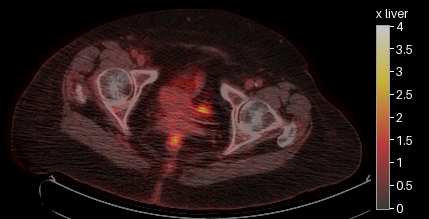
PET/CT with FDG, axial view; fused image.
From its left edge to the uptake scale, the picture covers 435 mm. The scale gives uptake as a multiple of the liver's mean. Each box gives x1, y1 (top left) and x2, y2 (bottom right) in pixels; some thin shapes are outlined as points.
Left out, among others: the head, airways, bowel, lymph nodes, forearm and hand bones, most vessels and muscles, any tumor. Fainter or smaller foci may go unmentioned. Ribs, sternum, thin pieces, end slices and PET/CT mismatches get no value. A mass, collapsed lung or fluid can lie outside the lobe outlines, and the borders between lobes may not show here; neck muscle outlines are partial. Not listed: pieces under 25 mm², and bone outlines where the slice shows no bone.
Pelvic level.
On this slice:
- Left femoral artery: x1=255 y1=79 x2=262 y2=87
- Right femoral artery: x1=131 y1=51 x2=137 y2=56
- Left femoral vein: x1=244 y1=80 x2=253 y2=89
- Right femoral vein: x1=136 y1=55 x2=144 y2=65
- Left gluteus maximus: x1=182 y1=149 x2=292 y2=185; mean uptake 0.3 times the liver's
- Right gluteus maximus: outline 67,105 115,136 143,161 144,166 133,169 119,165 68,134 63,125; mean uptake 0.3 times the liver's
- Right gluteus medius: x1=66 y1=59 x2=81 y2=97; mean uptake 0.5 times the liver's
- Right gluteus minimus: x1=79 y1=65 x2=90 y2=87
- Left iliopsoas: x1=258 y1=87 x2=279 y2=105; mean uptake 0.3 times the liver's
- Right iliopsoas: x1=108 y1=47 x2=131 y2=65; mean uptake 0.4 times the liver's
- Left acetabulum, superior pubic ramus and ischium: outline 222,84 248,98 248,102 239,108 237,116 259,135 227,154 224,152 231,144 233,136 232,107 222,95; mean uptake 0.5 times the liver's
- Right hip bone around the acetabulum: outline 132,70 156,71 157,76 141,88 126,116 125,132 104,102 119,99 134,91 129,73; mean uptake 0.6 times the liver's
- Left femur: x1=240 y1=99 x2=294 y2=145; mean uptake 0.2 times the liver's
- Right femur: x1=95 y1=68 x2=131 y2=101 and x1=78 y1=93 x2=83 y2=100; mean uptake 0.3 times the liver's
Further areas of uptake in the abdomen or pelvis: x1=199 y1=107 x2=205 y2=111; peak uptake 2.4 times the liver's mean.